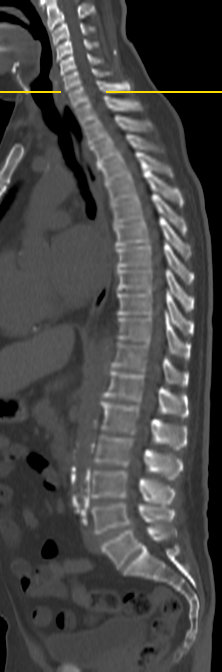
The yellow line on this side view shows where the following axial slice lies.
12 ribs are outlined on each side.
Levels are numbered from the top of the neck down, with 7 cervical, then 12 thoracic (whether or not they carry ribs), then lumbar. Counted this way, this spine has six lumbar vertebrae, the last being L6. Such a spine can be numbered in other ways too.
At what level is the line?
The line crosses the C7 vertebral body.
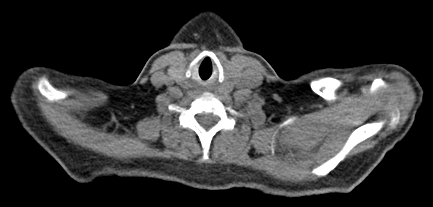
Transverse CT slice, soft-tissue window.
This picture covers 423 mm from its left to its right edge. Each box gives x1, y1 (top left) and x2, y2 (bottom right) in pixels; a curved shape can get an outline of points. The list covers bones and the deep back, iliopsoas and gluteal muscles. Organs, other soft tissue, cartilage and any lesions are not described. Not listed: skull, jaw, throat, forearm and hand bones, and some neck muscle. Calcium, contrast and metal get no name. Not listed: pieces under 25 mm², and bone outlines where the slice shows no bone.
[{"structure": "C7 vertebra", "location": "outline 213,99 240,114 231,114 224,109 226,118 234,120 234,125 219,128 212,135 207,158 204,158 204,148 195,129 182,124 179,119 181,112 168,106 189,109 195,100 207,102"}, {"structure": "left clavicle", "location": "x1=312 y1=79 x2=343 y2=101"}, {"structure": "right clavicle", "location": "x1=39 y1=81 x2=64 y2=98"}, {"structure": "left scapula", "location": "outline 377,79 389,87 395,98 395,120 353,147 325,173 314,172 337,155 358,128 382,116 368,94 and x1=280 y1=117 x2=295 y2=126"}, {"structure": "left deep back muscles (part)", "location": "x1=213 y1=131 x2=244 y2=161"}, {"structure": "right deep back muscles (part)", "location": "x1=165 y1=126 x2=197 y2=154"}]